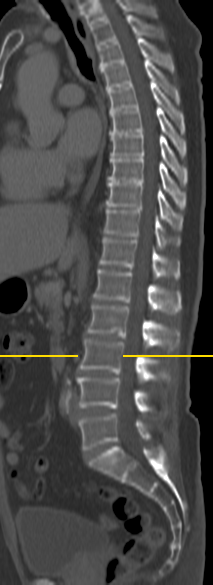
Sagittal CT along the spine; the yellow line, broken over the vertebra, marks the level of the next picture.
The slice is at L3.
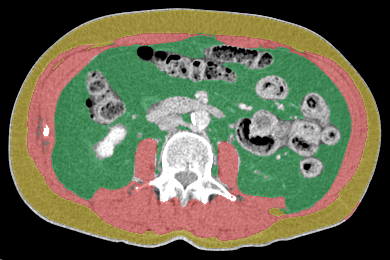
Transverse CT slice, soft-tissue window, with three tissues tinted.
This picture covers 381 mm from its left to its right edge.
Cross-sectional areas at the third lumbar vertebra:
Red: skeletal muscle, 162 cm²
Yellow: subcutaneous fat, 147 cm²
Green: visceral fat, 216 cm²